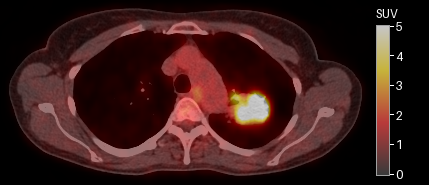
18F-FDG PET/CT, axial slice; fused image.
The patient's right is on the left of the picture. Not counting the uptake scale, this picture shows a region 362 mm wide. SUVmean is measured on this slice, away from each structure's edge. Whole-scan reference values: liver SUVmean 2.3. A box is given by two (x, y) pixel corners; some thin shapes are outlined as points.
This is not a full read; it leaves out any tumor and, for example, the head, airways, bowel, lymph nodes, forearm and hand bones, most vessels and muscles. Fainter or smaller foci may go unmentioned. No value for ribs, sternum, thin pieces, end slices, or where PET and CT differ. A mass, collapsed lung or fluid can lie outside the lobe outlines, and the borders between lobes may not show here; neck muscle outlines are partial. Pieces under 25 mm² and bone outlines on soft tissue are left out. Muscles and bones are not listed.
Chest.
The left lower lobe is at (210, 117)-(283, 147), SUVmean 0.7, well below the liver. The left upper lobe is at (194, 33)-(293, 127) and (210, 113)-(236, 123), SUVmean 0.5, well below the liver. The right upper lobe is at (74, 31)-(183, 147), SUVmean 0.4, well below the liver. The aorta is at (190, 59)-(226, 110) and (184, 51)-(190, 58), SUVmean 1.5, below the liver.
Focal uptake in the left lung field, in or next to the left upper lobe, at (231, 92)-(269, 122): peak above SUV 5, the top of the scale.